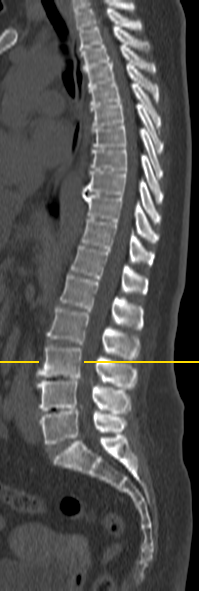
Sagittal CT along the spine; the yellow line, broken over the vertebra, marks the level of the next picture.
Level: L3.
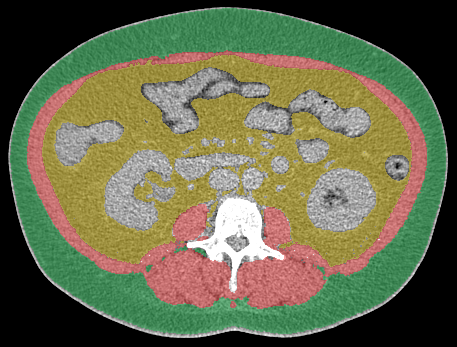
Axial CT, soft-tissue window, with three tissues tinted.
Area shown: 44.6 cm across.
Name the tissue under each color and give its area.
Red: skeletal muscle, 185 cm²
Green: subcutaneous fat, 335 cm²
Yellow: visceral fat, 344 cm²